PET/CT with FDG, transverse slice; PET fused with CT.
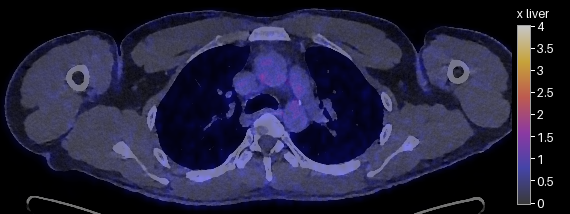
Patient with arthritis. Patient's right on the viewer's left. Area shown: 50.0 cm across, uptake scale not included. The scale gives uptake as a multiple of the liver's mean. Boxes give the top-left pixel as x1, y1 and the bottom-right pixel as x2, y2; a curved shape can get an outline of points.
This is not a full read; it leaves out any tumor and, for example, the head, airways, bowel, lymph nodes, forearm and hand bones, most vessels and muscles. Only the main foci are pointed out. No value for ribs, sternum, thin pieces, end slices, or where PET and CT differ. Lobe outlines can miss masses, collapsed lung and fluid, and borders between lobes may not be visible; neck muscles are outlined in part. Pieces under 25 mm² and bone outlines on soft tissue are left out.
Thoracic level.
[{"structure": "lower lobe of the left lung", "location": "x1=292 y1=131 x2=355 y2=164", "uptake": "about 0.3 x liver"}, {"structure": "lower lobe of the right lung", "location": "outline 244,131 240,144 218,166 211,169 183,166 223,147"}, {"structure": "upper lobe of the left lung", "location": "x1=305 y1=45 x2=383 y2=156", "uptake": "about 0.3 x liver"}, {"structure": "upper lobe of the right lung", "location": "x1=155 y1=44 x2=249 y2=164", "uptake": "about 0.2 x liver"}, {"structure": "aorta", "location": "x1=255 y1=51 x2=286 y2=86 and x1=284 y1=104 x2=307 y2=132", "uptake": "about 0.8 x liver"}, {"structure": "pulmonary artery", "location": "x1=288 y1=66 x2=317 y2=114", "uptake": "about 0.9 x liver"}, {"structure": "left paraspinal muscles", "location": "x1=272 y1=159 x2=303 y2=185", "uptake": "about 0.3 x liver"}, {"structure": "right paraspinal muscles", "location": "x1=231 y1=159 x2=263 y2=185", "uptake": "about 0.4 x liver"}, {"structure": "left humerus", "location": "x1=448 y1=59 x2=470 y2=83", "uptake": "about 0.1 x liver"}, {"structure": "right humerus", "location": "x1=66 y1=64 x2=89 y2=90", "uptake": "about 0.2 x liver"}, {"structure": "left scapula", "location": "outline 410,136 418,140 417,146 412,150 399,152 384,165 380,172 372,176 368,175 370,171 380,168 382,163 391,154 395,153"}, {"structure": "right scapula", "location": "outline 118,142 125,143 150,174 163,177 166,182 153,179 135,159 126,158 116,153 113,147"}, {"structure": "sternum", "location": "x1=249 y1=27 x2=289 y2=40"}, {"structure": "vertebrae (parts of two levels)", "location": "x1=256 y1=114 x2=283 y2=130 and outline 255,131 268,134 257,140 260,152 255,153 243,166 236,167 236,162 242,151 252,144 and x1=270 y1=136 x2=283 y2=153 and x1=282 y1=151 x2=298 y2=166 and x1=265 y1=160 x2=272 y2=181"}, {"structure": "right ribs", "location": "x1=191 y1=37 x2=219 y2=59 and x1=147 y1=105 x2=156 y2=127 and outline 248,131 252,136 251,141 238,155 233,168 203,181 184,176 189,171 205,171 221,165 241,144 and x1=154 y1=148 x2=168 y2=167"}, {"structure": "left ribs", "location": "x1=317 y1=34 x2=350 y2=57 and x1=381 y1=91 x2=391 y2=108 and x1=381 y1=123 x2=391 y2=144 and outline 285,133 295,147 314,162 332,166 344,165 351,160 362,162 354,170 342,174 324,173 302,166 283,141"}]